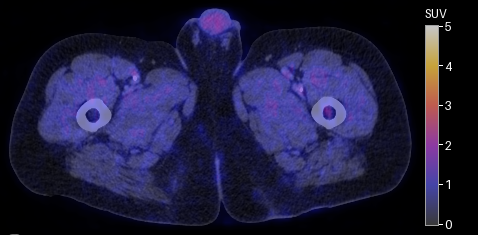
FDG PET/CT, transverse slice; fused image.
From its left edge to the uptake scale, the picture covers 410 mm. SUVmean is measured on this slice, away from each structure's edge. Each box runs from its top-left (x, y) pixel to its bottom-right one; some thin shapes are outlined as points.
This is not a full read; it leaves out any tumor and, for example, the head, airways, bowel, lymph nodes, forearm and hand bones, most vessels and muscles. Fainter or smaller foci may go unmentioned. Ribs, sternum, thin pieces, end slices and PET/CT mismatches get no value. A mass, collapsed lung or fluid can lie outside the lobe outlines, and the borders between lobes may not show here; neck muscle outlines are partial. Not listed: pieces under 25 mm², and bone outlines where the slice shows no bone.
Upper thighs.
Left gluteus maximus, (302, 140) to (359, 183), SUVmean about 0.6. Right gluteus maximus, (71, 146) to (154, 194), SUVmean about 0.6. Left femur (312, 96) to (345, 128): SUVmean about 0.9. Right femur (76, 98) to (110, 131): SUVmean about 0.8.